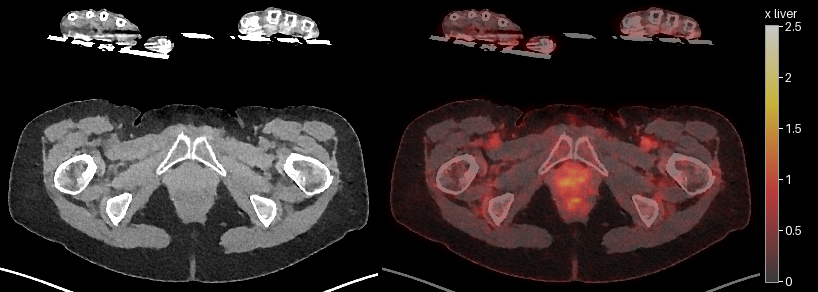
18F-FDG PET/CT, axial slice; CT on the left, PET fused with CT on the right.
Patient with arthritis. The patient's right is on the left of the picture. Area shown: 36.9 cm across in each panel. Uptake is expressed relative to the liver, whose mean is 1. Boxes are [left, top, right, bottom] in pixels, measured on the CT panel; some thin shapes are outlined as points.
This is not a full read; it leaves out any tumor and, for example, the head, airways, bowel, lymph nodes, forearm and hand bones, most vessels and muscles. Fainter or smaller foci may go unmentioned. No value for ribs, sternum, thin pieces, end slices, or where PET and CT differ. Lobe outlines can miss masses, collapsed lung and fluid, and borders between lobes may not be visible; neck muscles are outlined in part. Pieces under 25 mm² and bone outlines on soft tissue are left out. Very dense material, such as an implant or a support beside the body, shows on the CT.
The slice passes through the pelvis.
Outlined structures:
Left gluteus maximus: outline 323,198 326,208 319,219 284,242 235,253 225,248 225,237 231,230 269,229 290,213; about 0.2 x liver
Right gluteus maximus: outline 56,195 82,207 109,226 141,226 158,230 164,235 165,243 159,246 123,246 91,236 60,216 54,203; about 0.2 x liver
Left iliopsoas muscle: [277, 149, 289, 160]
Left pubis: [192, 136, 226, 176]; about 0.4 x liver
Left ischium: [249, 195, 276, 227]; about 0.3 x liver
Right pubis: [157, 131, 190, 174]; about 0.5 x liver
Right ischium: [106, 192, 131, 225]; about 0.3 x liver
Left femur: [284, 152, 332, 194]; about 0.3 x liver
Right femur: [54, 154, 96, 194]; about 0.3 x liver